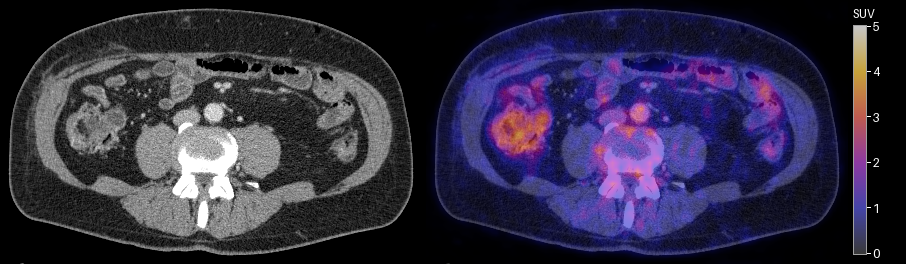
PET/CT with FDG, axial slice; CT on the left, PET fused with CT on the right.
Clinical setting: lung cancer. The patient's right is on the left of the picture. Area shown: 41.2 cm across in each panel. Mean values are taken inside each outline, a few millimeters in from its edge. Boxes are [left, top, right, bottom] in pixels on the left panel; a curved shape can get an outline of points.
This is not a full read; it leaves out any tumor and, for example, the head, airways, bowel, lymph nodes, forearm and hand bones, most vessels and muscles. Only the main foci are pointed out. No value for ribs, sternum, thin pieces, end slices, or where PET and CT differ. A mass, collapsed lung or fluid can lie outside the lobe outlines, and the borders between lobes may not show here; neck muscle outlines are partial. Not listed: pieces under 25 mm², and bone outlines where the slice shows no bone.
Abdomen.
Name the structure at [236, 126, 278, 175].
Left psoas, SUVmean 1.0.
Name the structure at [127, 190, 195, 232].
Right deep back muscles, SUVmean 1.0.
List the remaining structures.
Left deep back muscles: [212, 192, 275, 235]; SUVmean 0.9
Inferior vena cava: [173, 109, 200, 123]; SUVmean 1.6
Vertebrae (parts of two levels): outline 232,137 237,155 224,173 234,193 231,198 227,197 224,187 215,182 213,178 218,173 212,171 188,172 194,180 188,182 180,194 173,192 184,169 179,160 182,155 217,161 224,157 225,146 233,146 and [181, 183, 197, 197] and [247, 183, 258, 186] and [208, 184, 226, 197] and [198, 201, 207, 226]
Aorta: [204, 103, 223, 120]; SUVmean 2.5
Right psoas: [138, 126, 172, 175]; SUVmean 0.8